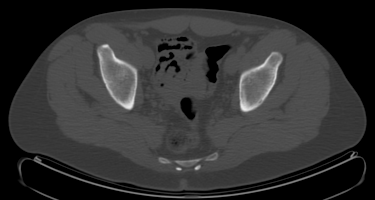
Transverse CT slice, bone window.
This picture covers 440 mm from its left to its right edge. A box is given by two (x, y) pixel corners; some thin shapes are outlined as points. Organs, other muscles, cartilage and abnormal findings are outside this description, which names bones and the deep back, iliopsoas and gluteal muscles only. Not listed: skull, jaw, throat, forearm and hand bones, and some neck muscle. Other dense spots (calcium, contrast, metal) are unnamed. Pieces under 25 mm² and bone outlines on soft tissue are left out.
Pelvis.
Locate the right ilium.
At (97, 44)-(136, 109).
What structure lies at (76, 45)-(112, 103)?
Right gluteus minimus.
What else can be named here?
Right iliopsoas: (89, 26)-(141, 65)
Right gluteus maximus: (56, 107)-(158, 167)
Sacrum: outline (213, 153) (216, 153) (217, 157) (212, 160) (202, 160) (197, 169) (195, 169) (194, 165) (182, 166) (179, 170) (176, 169) (175, 161) (205, 158) and (158, 158)-(170, 162)
Left gluteus medius: (263, 56)-(325, 121)
Right gluteus medius: (47, 54)-(91, 115)
Left iliopsoas: (238, 32)-(288, 68)
Left gluteus maximus: (220, 118)-(318, 167)
Left gluteus minimus: outline (291, 52) (298, 55) (294, 83) (285, 98) (266, 109) (267, 102) (283, 76) (286, 58)
Left ilium: (239, 52)-(282, 111)